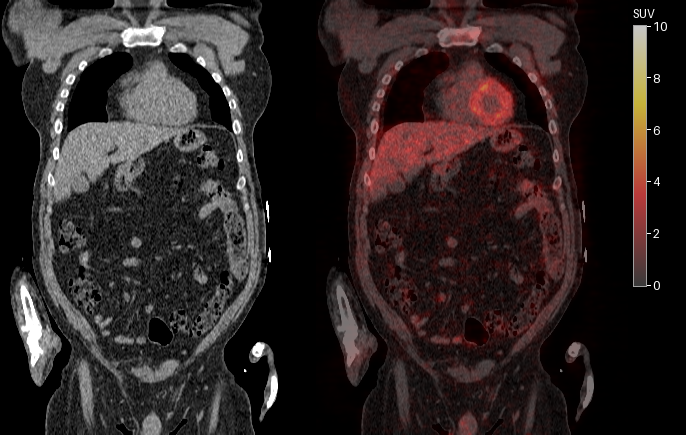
FDG PET/CT, coronal slice; left: CT; right: fused PET/CT.
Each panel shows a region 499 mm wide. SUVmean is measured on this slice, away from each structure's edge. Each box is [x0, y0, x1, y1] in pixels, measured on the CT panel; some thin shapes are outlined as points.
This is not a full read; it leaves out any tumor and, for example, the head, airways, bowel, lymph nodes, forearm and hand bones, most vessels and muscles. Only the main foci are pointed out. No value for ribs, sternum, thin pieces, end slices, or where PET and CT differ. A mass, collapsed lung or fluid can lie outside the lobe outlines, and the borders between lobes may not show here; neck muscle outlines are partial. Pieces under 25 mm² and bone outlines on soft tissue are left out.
The plane lies in the front part of the trunk.
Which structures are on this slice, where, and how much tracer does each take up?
Gallbladder, [72, 174, 88, 192], SUVmean 0.8. Liver [53, 122, 182, 201]: SUVmean 2.1. Right middle lobe [68, 81, 112, 128]: SUVmean 0.3. Left upper lobe, outline 169,54 184,54 193,64 203,67 210,75 220,88 228,105 229,128 212,119 209,94 200,85 195,76 175,65 171,61, SUVmean 0.3. Right upper lobe [80, 52, 130, 81]: SUVmean 0.5. Stomach, [173, 127, 205, 151] and [115, 157, 144, 183], SUVmean 1.4. The myocardium is at [155, 79, 196, 125], SUVmean 3.2. Right atrium at [119, 92, 131, 115]. Left ventricle [165, 86, 191, 119]: SUVmean 2.3. Right ventricle, [129, 64, 168, 125], SUVmean 1.3. Sternum at [122, 26, 161, 46]. Right ribs: [99, 49, 109, 55] and [79, 62, 85, 70] and [66, 75, 74, 83] and [61, 90, 67, 96] and [56, 103, 62, 110] and [55, 120, 61, 132] and [53, 146, 58, 158] and [48, 172, 53, 185]. Left ribs at [171, 43, 185, 51] and [197, 58, 204, 66] and [212, 73, 219, 81] and [223, 88, 229, 95] and [229, 99, 234, 108] and [232, 120, 239, 132] and [237, 150, 241, 160] and [237, 176, 245, 186].